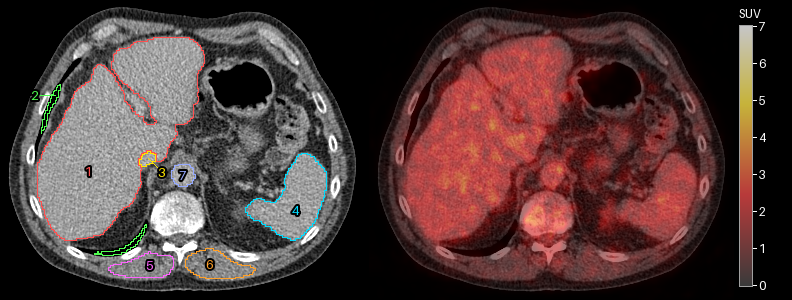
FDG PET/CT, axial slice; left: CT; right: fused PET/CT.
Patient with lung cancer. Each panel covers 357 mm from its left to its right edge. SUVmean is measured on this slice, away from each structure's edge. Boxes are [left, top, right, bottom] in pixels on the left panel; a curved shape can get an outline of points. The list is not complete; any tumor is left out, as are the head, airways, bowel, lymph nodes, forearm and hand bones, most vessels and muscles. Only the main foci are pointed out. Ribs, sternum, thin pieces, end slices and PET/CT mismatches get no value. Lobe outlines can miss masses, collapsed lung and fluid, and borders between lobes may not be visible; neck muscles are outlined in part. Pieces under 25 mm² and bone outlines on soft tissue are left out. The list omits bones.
Level of the lung bases and upper abdomen.
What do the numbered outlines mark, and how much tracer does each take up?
1: liver, SUVmean 2.2
2: right lower lobe
3: inferior vena cava
4: spleen, SUVmean 2.0
5: right deep back muscles, SUVmean 0.9
6: left deep back muscles, SUVmean 1.0
7: aorta, SUVmean 2.3
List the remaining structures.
Left adrenal gland: [216, 181, 226, 193]
Stomach: [198, 61, 275, 172]; SUVmean 0.4
Portal and splenic vein: [127, 93, 146, 115]